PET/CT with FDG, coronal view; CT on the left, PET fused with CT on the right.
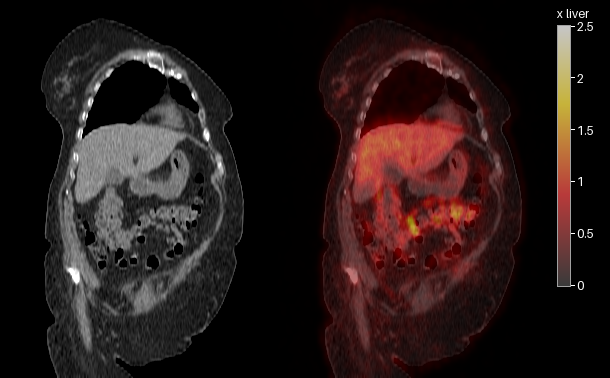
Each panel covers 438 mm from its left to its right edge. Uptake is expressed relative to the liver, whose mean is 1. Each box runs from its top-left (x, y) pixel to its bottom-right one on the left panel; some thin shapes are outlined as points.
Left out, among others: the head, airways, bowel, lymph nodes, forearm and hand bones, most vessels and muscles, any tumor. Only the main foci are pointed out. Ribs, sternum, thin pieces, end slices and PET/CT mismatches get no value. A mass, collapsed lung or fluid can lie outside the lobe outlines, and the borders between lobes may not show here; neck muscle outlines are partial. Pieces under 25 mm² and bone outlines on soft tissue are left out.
The plane lies in the front part of the trunk.
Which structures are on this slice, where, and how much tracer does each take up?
The gallbladder is at (104, 169) to (123, 183), mean uptake 0.4 times the liver's. Liver, (74, 125) to (185, 202), here 0.9 times the whole liver's mean. Right lower lobe at (84, 128) to (86, 133). Right middle lobe (86, 84) to (158, 130): mean uptake 0.2 times the liver's. Left upper lobe at (170, 81) to (198, 111). Right upper lobe (104, 62) to (165, 93): mean uptake 0.2 times the liver's. Stomach (130, 150) to (188, 199): mean uptake 0.5 times the liver's. Right ventricle: (158, 106) to (182, 127). Right ilium: (69, 266) to (78, 283). Sternum: (147, 53) to (163, 71). Right ribs at (106, 72) to (111, 77) and (95, 84) to (99, 90) and (89, 97) to (92, 105) and (83, 112) to (86, 121) and (78, 128) to (82, 140) and (74, 153) to (77, 161) and (70, 172) to (74, 177). Left ribs: (192, 91) to (195, 99) and (204, 131) to (208, 140).